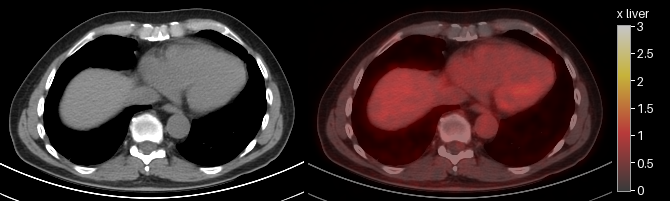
18F-FDG PET/CT, transverse slice; left: CT; right: fused PET/CT.
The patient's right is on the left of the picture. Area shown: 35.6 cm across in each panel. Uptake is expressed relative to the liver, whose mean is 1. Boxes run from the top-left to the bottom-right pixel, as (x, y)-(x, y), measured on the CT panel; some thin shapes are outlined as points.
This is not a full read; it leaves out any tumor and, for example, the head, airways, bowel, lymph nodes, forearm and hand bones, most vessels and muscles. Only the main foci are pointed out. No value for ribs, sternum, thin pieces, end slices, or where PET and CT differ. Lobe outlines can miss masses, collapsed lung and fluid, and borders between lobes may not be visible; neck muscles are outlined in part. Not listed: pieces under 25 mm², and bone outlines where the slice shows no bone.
Level of the lung bases and upper abdomen.
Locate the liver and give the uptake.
At (62, 69)-(132, 128); mean uptake on this slice 0.9 times the whole liver's mean.
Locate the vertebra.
At (133, 131)-(161, 141) and (131, 150)-(164, 163).
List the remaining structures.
Right middle lobe: (68, 35)-(135, 69); mean uptake 0.2 times the liver's
Sternum: (144, 27)-(168, 40)
Right lower lobe: outline (67, 60) (89, 65) (74, 73) (59, 94) (55, 114) (64, 128) (86, 133) (116, 119) (129, 107) (149, 106) (132, 113) (126, 133) (116, 151) (108, 159) (94, 164) (77, 164) (65, 157) (53, 146) (45, 129) (47, 94) (56, 72); mean uptake 0.3 times the liver's
Right deep back muscles: (101, 158)-(142, 179); mean uptake 0.3 times the liver's
Inferior vena cava: (128, 87)-(158, 103); mean uptake 0.7 times the liver's
Right atrium: (140, 58)-(173, 93); mean uptake 0.8 times the liver's
Right ribs: (67, 35)-(90, 55) and (46, 70)-(54, 89) and (38, 99)-(43, 116) and (38, 125)-(44, 138) and (46, 145)-(58, 158) and (75, 167)-(95, 173)
Myocardium: outline (223, 54) (235, 56) (244, 63) (247, 78) (243, 88) (227, 104) (214, 111) (193, 110) (183, 95) (182, 86) (203, 62); mean uptake 0.8 times the liver's
Left ventricle: (194, 60)-(241, 103); mean uptake 0.8 times the liver's
Aorta: (167, 113)-(190, 138); mean uptake 0.7 times the liver's
Left lower lobe: (177, 74)-(265, 165); mean uptake 0.2 times the liver's
Left deep back muscles: (151, 160)-(195, 179); mean uptake 0.3 times the liver's
Right ventricle: (155, 43)-(223, 88); mean uptake 0.7 times the liver's
Left ribs: (222, 28)-(242, 44) and (257, 60)-(267, 78) and (266, 89)-(271, 104) and (262, 115)-(268, 129) and (241, 140)-(255, 156) and (200, 167)-(221, 173)
Left upper lobe: outline (204, 30) (215, 31) (239, 44) (247, 55) (253, 57) (260, 73) (250, 74) (245, 59) (217, 39) (201, 34) (200, 31)